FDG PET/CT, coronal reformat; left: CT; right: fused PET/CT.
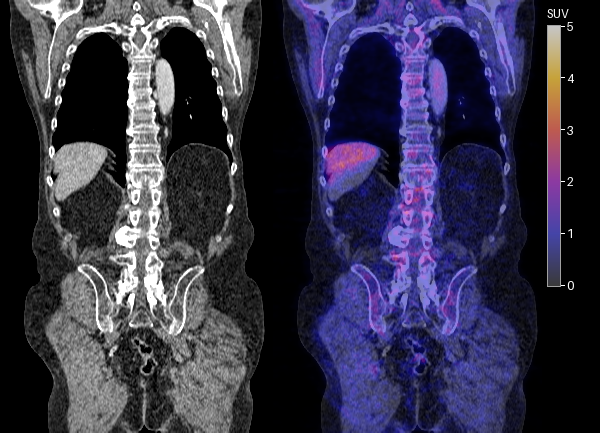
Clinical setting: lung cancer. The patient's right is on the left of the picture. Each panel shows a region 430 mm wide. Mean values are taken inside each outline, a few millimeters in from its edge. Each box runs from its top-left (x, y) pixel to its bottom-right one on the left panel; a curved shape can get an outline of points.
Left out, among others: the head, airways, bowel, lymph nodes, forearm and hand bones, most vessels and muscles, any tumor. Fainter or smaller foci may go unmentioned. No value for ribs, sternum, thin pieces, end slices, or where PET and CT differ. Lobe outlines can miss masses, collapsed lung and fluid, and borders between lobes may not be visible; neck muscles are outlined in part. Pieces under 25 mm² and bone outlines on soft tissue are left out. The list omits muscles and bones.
The plane lies in the back part of the trunk.
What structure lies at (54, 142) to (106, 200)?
Liver, SUVmean about 1.6.
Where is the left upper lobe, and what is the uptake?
At (160, 28) to (209, 74); SUVmean about 0.3.
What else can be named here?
Right upper lobe: (75, 34) to (111, 55); SUVmean about 0.5
Left lower lobe: (167, 66) to (231, 158); SUVmean about 0.2
Aorta: (155, 58) to (173, 115); SUVmean about 1.3
Right lower lobe: (52, 41) to (126, 185); SUVmean about 0.3